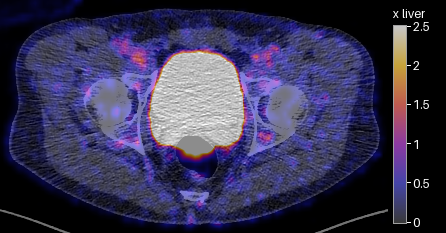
FDG PET/CT, transverse slice; fused image.
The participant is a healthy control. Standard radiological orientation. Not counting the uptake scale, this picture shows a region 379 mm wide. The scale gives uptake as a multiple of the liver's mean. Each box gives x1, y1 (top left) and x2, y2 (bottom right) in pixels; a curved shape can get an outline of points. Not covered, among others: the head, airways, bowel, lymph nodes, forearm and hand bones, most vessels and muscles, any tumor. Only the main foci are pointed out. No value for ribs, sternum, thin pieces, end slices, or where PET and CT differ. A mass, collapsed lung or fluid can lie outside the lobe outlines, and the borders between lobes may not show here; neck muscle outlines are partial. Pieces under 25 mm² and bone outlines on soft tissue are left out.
Pelvis.
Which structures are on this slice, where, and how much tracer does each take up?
Urinary bladder x1=153 y1=51 x2=240 y2=122: peak above 2.5 times the liver's mean, the top of the scale. Left external iliac or femoral artery at x1=265 y1=43 x2=276 y2=56. The right external iliac or femoral artery is at x1=121 y1=40 x2=133 y2=53. The left external iliac or femoral vein is at x1=252 y1=51 x2=267 y2=67. Right external iliac or femoral vein at x1=132 y1=47 x2=147 y2=61. Left gluteus maximus outline 342,130 341,153 319,175 269,193 245,206 225,210 214,206 221,194 255,168 278,157 308,150: mean uptake 0.2 times the liver's. Right gluteus maximus, x1=48 y1=134 x2=170 y2=210, mean uptake 0.2 times the liver's. The left gluteus medius is at x1=308 y1=74 x2=353 y2=146, mean uptake 0.3 times the liver's. Right gluteus medius x1=38 y1=82 x2=80 y2=138: mean uptake 0.2 times the liver's. Left gluteus minimus at outline 320,77 324,77 325,83 321,112 311,129 300,135 300,130 314,109. Right gluteus minimus: x1=69 y1=102 x2=96 y2=130. Left iliopsoas x1=263 y1=45 x2=304 y2=78: mean uptake 0.4 times the liver's. Right iliopsoas x1=89 y1=41 x2=125 y2=70: mean uptake 0.2 times the liver's. Left hip bone around the acetabulum, x1=240 y1=73 x2=296 y2=155, mean uptake 0.5 times the liver's. Right hip bone around the acetabulum, x1=101 y1=71 x2=156 y2=153, mean uptake 0.5 times the liver's. Coccyx or lowest sacrum at x1=180 y1=191 x2=208 y2=201. Left femur x1=266 y1=84 x2=307 y2=128: mean uptake 0.2 times the liver's. Right femur, x1=83 y1=78 x2=130 y2=125, mean uptake 0.2 times the liver's.
Increased uptake in or close to the urinary bladder lies at x1=149 y1=51 x2=243 y2=156; peak above 2.5 times the liver's mean, the top of the scale. The bladder's uptake reaches beyond its CT outline.